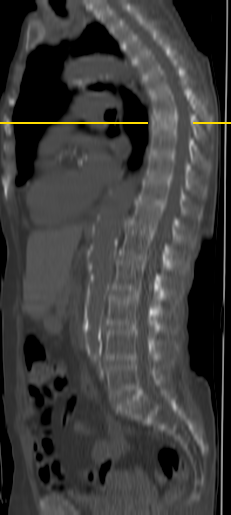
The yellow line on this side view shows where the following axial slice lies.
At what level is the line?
The line crosses the T8 vertebral body.
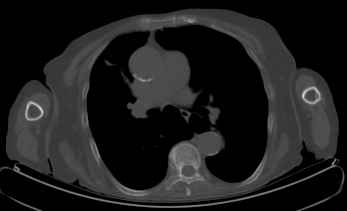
CT, axial slice, bone window.
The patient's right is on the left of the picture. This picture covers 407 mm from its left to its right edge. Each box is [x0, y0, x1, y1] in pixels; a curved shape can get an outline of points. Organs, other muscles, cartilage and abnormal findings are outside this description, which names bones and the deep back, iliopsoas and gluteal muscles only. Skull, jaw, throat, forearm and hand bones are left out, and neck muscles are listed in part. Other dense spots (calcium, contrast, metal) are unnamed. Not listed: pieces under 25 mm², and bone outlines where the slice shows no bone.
Structures:
- Part of T7: [186, 188, 190, 194]
- T8: [165, 144, 207, 189]
- Left rib 5: [247, 50, 260, 67]
- Left rib 7: [267, 116, 271, 133]
- Left rib 8: [239, 159, 265, 185]
- Right rib 4: [89, 49, 102, 66]
- Right rib 5: [82, 84, 87, 98]
- Right rib 6: [82, 113, 87, 128]
- Right rib 7: [90, 140, 100, 164]
- Right rib 8: [114, 182, 151, 195] and [156, 164, 174, 189]
- Sternum: [146, 17, 175, 28]
- Left humerus: [301, 85, 320, 104]
- Right humerus: [25, 100, 42, 120]
- Left paraspinal muscles: [192, 183, 220, 194]
- Right paraspinal muscles: [164, 183, 184, 195]